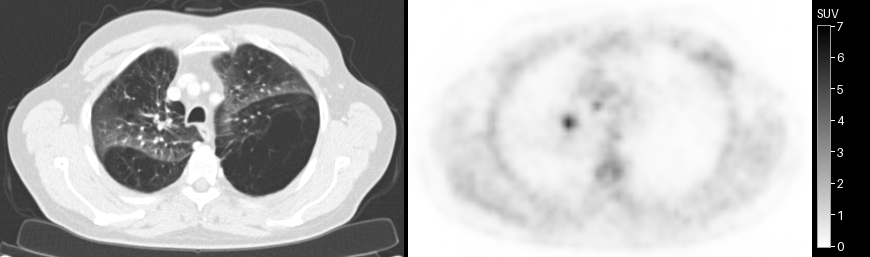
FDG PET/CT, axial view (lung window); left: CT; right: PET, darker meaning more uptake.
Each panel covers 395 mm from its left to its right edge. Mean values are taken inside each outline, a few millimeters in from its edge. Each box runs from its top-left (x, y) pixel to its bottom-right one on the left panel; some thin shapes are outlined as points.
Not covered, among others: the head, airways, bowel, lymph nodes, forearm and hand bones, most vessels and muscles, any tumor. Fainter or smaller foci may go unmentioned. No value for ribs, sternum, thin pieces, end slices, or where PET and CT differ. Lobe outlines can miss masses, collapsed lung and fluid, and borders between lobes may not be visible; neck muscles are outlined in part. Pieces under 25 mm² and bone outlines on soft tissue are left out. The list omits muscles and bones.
Chest.
On this slice:
Right lower lobe: (100, 155) to (168, 183); SUVmean 0.3
Left upper lobe: (212, 44) to (319, 195); SUVmean 0.3
Right upper lobe: (90, 49) to (196, 192); SUVmean 0.4
A focus of increased uptake lies in the right lung field, in or next to the right upper lobe, at (155, 116) to (166, 128); peak SUV 5.4 in this picture.